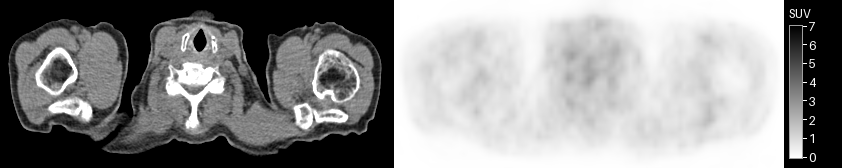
18F-FDG PET/CT, axial view; CT on the left, PET in inverted gray scale on the right.
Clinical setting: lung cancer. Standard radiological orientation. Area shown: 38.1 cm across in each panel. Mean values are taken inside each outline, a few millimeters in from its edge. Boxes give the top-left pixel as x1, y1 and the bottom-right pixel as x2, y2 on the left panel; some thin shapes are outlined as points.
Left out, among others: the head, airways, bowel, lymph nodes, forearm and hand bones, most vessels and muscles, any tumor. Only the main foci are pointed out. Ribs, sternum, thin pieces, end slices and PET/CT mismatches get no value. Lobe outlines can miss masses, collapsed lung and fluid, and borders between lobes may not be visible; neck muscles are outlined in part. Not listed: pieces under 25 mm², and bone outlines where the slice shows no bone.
Lower neck.
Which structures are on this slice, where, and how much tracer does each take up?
Structures:
Left deep back muscles (part): x1=203 y1=98 x2=226 y2=121; SUVmean 1.2
Right deep back muscles (part): x1=161 y1=98 x2=185 y2=118; SUVmean 1.5
Left clavicle: x1=293 y1=104 x2=312 y2=128; SUVmean 1.1
Right clavicle: x1=82 y1=102 x2=91 y2=119
Left humerus: x1=312 y1=50 x2=359 y2=103; SUVmean 0.5
Right humerus: x1=36 y1=47 x2=77 y2=95; SUVmean 0.8
Left scapula: x1=312 y1=108 x2=346 y2=122; SUVmean 0.8
Right scapula: x1=48 y1=96 x2=84 y2=115; SUVmean 0.9
Cervical vertebrae (parts of two levels): x1=167 y1=64 x2=219 y2=83 and outline 217,78 223,78 222,89 207,90 199,101 189,100 179,90 166,87 167,81 173,81 179,84 189,96 196,96 and x1=167 y1=90 x2=179 y2=93 and x1=191 y1=101 x2=197 y2=106 and x1=187 y1=107 x2=197 y2=126; SUVmean 2.2